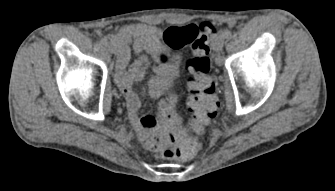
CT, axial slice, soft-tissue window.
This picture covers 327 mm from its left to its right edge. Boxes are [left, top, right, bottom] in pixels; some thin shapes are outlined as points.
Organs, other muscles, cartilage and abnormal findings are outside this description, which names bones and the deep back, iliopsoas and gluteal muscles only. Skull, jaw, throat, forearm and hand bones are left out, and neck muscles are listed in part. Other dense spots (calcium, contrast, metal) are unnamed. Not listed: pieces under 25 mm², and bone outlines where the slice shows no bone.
The slice passes through the pelvis.
Left ilium and acetabulum at [225, 33, 276, 115]. Right ilium and acetabulum at [56, 39, 107, 119]. The sacrum is at [145, 163, 193, 176]. Left gluteus maximus: outline 308,101 314,101 314,110 300,124 262,140 217,167 208,162 210,155 227,141 273,115. The right gluteus maximus is at outline 18,109 39,120 73,126 98,135 129,155 138,167 127,167 77,145 27,136 16,120. Left gluteus medius at [287, 35, 317, 105]. Right gluteus medius at [11, 49, 49, 117]. Left gluteus minimus: outline 287,32 292,34 292,51 297,58 294,77 286,96 264,108 281,71. The right gluteus minimus is at [33, 45, 66, 108]. The left iliopsoas is at [227, 14, 277, 49]. Right iliopsoas at [48, 26, 104, 57].